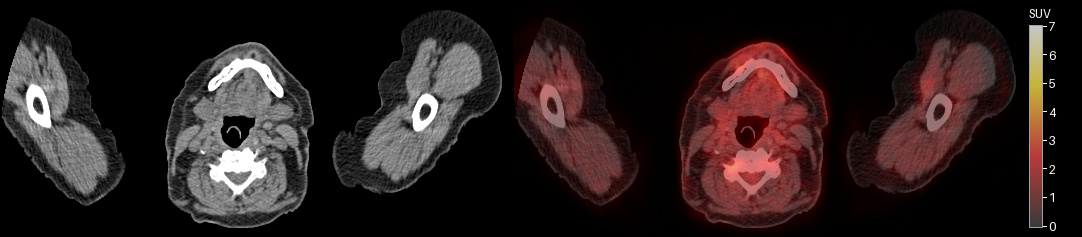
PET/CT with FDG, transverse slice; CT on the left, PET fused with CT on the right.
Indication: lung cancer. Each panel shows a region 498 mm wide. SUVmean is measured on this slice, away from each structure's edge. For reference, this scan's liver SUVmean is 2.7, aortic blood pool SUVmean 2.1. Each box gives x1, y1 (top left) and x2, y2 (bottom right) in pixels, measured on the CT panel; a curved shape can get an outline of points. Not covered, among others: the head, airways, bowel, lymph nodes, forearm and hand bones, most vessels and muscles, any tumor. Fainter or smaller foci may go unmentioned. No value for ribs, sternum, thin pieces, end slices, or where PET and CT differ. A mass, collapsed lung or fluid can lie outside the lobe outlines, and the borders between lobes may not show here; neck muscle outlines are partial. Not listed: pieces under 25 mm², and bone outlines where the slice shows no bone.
Level of the middle cervical spine.
Left deep back muscles (part): x1=251 y1=187 x2=263 y2=202. Left humerus x1=412 y1=94 x2=437 y2=132: SUVmean about 0.7. Right humerus x1=26 y1=83 x2=50 y2=128: SUVmean about 0.9. Cervical vertebrae (parts of two levels), x1=209 y1=149 x2=265 y2=194 and x1=226 y1=151 x2=243 y2=157, SUVmean about 2.4.